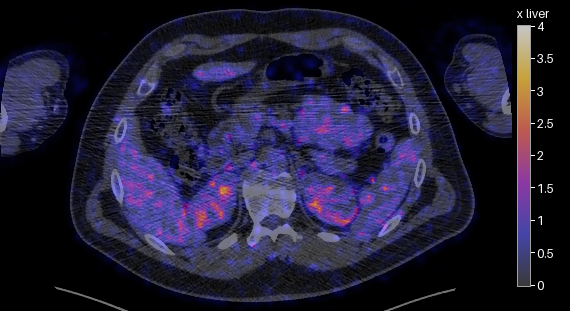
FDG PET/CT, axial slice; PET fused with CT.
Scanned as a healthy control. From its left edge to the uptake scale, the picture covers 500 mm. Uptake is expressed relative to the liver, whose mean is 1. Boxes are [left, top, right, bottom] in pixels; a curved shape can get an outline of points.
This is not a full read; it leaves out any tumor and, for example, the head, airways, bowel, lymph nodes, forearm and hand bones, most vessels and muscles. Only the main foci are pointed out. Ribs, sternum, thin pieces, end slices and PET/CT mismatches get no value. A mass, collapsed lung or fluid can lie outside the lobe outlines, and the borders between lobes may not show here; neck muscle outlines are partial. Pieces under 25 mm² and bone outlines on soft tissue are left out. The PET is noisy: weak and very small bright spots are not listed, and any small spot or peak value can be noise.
Abdomen.
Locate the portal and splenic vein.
At [270, 118, 294, 142] and [242, 130, 257, 145].
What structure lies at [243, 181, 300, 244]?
Vertebra, mean uptake 0.4 times the liver's.
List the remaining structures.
Left deep back muscles: [278, 236, 351, 267]; mean uptake 0.1 times the liver's
Right kidney: [189, 175, 237, 228]; mean uptake 1.4 times the liver's
Right humerus: [0, 108, 7, 131]
Left ribs: [388, 68, 404, 87] and [409, 114, 419, 133] and [414, 159, 425, 186] and [378, 216, 399, 237] and [317, 233, 337, 241]
Left kidney: [302, 175, 354, 225]; mean uptake 1.2 times the liver's
Pancreas: [232, 104, 272, 142] and [307, 147, 355, 174] and [275, 103, 294, 125]; mean uptake 0.6 times the liver's
Inferior vena cava: [233, 152, 252, 166]
Left humerus: [501, 91, 510, 114]
Right deep back muscles: [198, 239, 270, 275]; mean uptake 0.2 times the liver's
Stomach: [232, 50, 332, 115]; mean uptake 0.2 times the liver's
Right ribs: [137, 81, 154, 93] and [114, 121, 125, 143] and [112, 171, 122, 203] and [146, 234, 174, 255] and [218, 234, 237, 247]
Liver: [120, 116, 208, 244] and [192, 60, 257, 82]; mean uptake on this slice 0.9 times the whole liver's mean
Left adrenal gland: [293, 152, 312, 169]
Aorta: [265, 152, 287, 172]; mean uptake 0.6 times the liver's
Spleen: [350, 138, 415, 234]; mean uptake 0.7 times the liver's
On PET there is increased uptake at [310, 198, 321, 212] and [335, 217, 349, 223], in or next to the left kidney (highest among them: peak uptake 3.0 times the liver's mean). Increased uptake in or close to the right kidney lies at [198, 212, 205, 226] and [219, 186, 229, 195]; brightest of these: peak uptake 3.0 times the liver's mean.